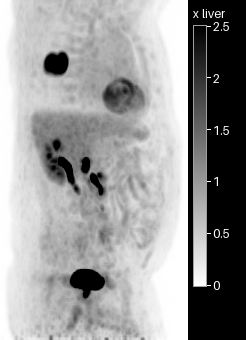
FDG PET of the trunk, maximum intensity projection, seen from 60° right of the front (right anterior oblique), shoulders to thighs, in inverted gray scale.
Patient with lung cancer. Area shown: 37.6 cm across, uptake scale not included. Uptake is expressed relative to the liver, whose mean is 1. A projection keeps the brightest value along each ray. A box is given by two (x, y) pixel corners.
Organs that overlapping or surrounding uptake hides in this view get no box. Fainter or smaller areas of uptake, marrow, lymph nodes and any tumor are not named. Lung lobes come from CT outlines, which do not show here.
Organs that stand out:
Heart: (80, 72)-(152, 125); peak uptake 2.3 times the liver's mean
Liver: (28, 112)-(142, 198); projected value about 1.1 x the liver's mean
Right kidney: (36, 134)-(75, 195); peak above 2.5 times the liver's mean, the top of the scale
Left kidney: (73, 154)-(113, 205); peak above 2.5 times the liver's mean, the top of the scale
Urinary bladder: (66, 267)-(107, 298); peak above 2.5 times the liver's mean, the top of the scale
There is a focus of increased uptake in the chest, right of the midline (peak above 2.5 times the liver's mean, the top of the scale), at (42, 52)-(69, 75).